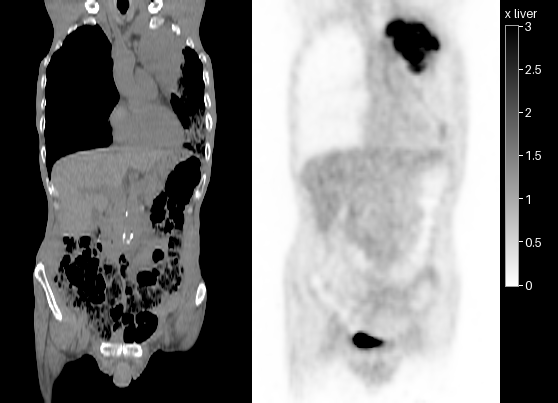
[18F]FDG PET/CT, coronal reformat; left: CT; right: PET, darker meaning more uptake.
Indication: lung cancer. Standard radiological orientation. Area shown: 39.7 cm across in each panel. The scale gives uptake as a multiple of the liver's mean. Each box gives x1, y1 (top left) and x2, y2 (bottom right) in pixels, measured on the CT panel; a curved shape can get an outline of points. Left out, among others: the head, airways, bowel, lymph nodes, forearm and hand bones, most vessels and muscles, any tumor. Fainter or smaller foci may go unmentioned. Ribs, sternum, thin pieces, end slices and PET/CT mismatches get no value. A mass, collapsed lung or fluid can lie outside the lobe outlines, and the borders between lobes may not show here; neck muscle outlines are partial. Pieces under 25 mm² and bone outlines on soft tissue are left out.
The plane lies in the front part of the trunk.
The gallbladder is at x1=91 y1=209 x2=98 y2=224. Liver, x1=52 y1=147 x2=169 y2=233, mean uptake on this slice 1.0 times the whole liver's mean. The right lower lobe is at outline 45,131 72,131 73,134 79,134 80,137 88,137 89,141 109,141 109,143 107,146 87,146 86,149 73,149 72,152 65,152 64,155 59,155 52,162 49,174 46,165, mean uptake 0.1 times the liver's. The right middle lobe is at x1=45 y1=97 x2=116 y2=143, mean uptake 0.1 times the liver's. Left upper lobe, x1=183 y1=47 x2=203 y2=111 and x1=172 y1=94 x2=188 y2=127, mean uptake 0.3 times the liver's. Right upper lobe, x1=45 y1=25 x2=118 y2=111, mean uptake 0.1 times the liver's. Pancreas at x1=145 y1=175 x2=155 y2=186. Stomach outline 171,150 182,150 185,155 180,161 176,162 176,165 172,166 166,177 163,178 163,183 158,187 158,190 154,190 153,193 147,193 147,187 156,183 158,162: mean uptake 0.9 times the liver's. The left thyroid lobe is at x1=123 y1=3 x2=133 y2=21. Right thyroid lobe at x1=110 y1=3 x2=122 y2=24. The myocardium is at outline 151,100 155,100 156,103 161,103 162,106 167,106 168,109 175,112 185,131 185,140 181,146 164,146 163,143 156,143 155,140 150,140 150,137 146,136 141,130 138,119 144,122 146,127 156,137 159,137 160,141 169,141 170,144 175,144 176,141 181,140 180,128 175,119 169,115 168,111 161,111 160,108 150,108 149,103. Right atrium x1=108 y1=100 x2=135 y2=143: mean uptake 0.7 times the liver's. Left ventricle x1=139 y1=103 x2=180 y2=143: mean uptake 0.7 times the liver's. Right ventricle outline 136,119 142,133 149,137 150,141 155,141 155,146 152,146 151,143 128,143 128,137 136,127: mean uptake 0.8 times the liver's. Aorta x1=114 y1=50 x2=141 y2=108 and x1=123 y1=184 x2=137 y2=243: mean uptake 0.8 times the liver's. Left external iliac or femoral artery at x1=164 y1=328 x2=169 y2=346. Right external iliac or femoral artery at x1=78 y1=319 x2=85 y2=336. Right femoral artery: x1=72 y1=341 x2=77 y2=349. Right external iliac or femoral vein: x1=78 y1=328 x2=89 y2=352. Main pulmonary artery, x1=135 y1=69 x2=156 y2=99, mean uptake 0.8 times the liver's. Right gluteus minimus: x1=40 y1=284 x2=46 y2=315. Left iliopsoas at x1=177 y1=300 x2=193 y2=333. Right iliopsoas, x1=52 y1=294 x2=80 y2=349, mean uptake 0.4 times the liver's. The left pubic bone near the pubic tubercle is at x1=123 y1=347 x2=141 y2=355, mean uptake 0.8 times the liver's. Left ilium: x1=196 y1=284 x2=204 y2=305. Right ilium, outline 39,262 43,266 48,286 61,318 55,318 43,284 34,277 34,272, mean uptake 0.4 times the liver's. Right pubic bone: x1=101 y1=344 x2=121 y2=355. Left clavicle at x1=149 y1=0 x2=161 y2=15. Right clavicle: x1=86 y1=0 x2=98 y2=15. Right ribs at x1=84 y1=19 x2=94 y2=24 and x1=68 y1=25 x2=75 y2=33 and x1=56 y1=44 x2=61 y2=49 and x1=45 y1=59 x2=49 y2=65 and x1=42 y1=78 x2=45 y2=86 and x1=42 y1=100 x2=44 y2=108 and x1=40 y1=119 x2=44 y2=130 and x1=42 y1=147 x2=44 y2=161 and x1=47 y1=181 x2=52 y2=190. Left ribs at x1=150 y1=19 x2=161 y2=27 and x1=172 y1=25 x2=179 y2=33 and x1=186 y1=41 x2=193 y2=46 and x1=200 y1=56 x2=205 y2=61 and x1=203 y1=72 x2=208 y2=83 and x1=204 y1=97 x2=210 y2=105 and x1=206 y1=116 x2=211 y2=130 and x1=205 y1=144 x2=210 y2=158 and x1=202 y1=175 x2=204 y2=180.
An area of increased uptake lies in the chest, left of the midline, covering x1=132 y1=16 x2=188 y2=74; peak over 3 x liver, where the scale ends.
There is also increased uptake at x1=100 y1=331 x2=130 y2=349 (peak over 3 x liver, where the scale ends).